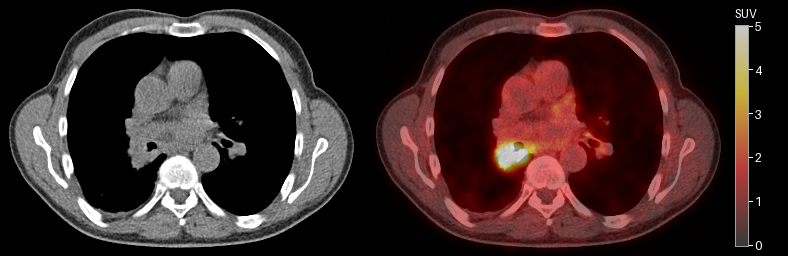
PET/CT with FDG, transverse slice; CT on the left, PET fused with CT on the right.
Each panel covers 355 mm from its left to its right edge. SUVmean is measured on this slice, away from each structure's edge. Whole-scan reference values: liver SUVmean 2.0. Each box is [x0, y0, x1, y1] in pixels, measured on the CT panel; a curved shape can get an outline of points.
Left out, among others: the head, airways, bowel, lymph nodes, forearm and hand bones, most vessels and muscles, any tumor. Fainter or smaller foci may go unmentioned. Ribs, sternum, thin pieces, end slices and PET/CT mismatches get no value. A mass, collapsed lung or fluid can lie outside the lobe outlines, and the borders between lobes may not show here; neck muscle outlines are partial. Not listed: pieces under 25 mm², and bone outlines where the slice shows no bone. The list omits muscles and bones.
Thoracic level.
On this slice:
Left lower lobe: [202, 126, 295, 214]; SUVmean about 0.5, well below the liver
Right lower lobe: [68, 123, 164, 213]; SUVmean about 0.6, well below the liver
Right middle lobe: [116, 137, 127, 146]
Left upper lobe: [168, 32, 294, 140]; SUVmean about 0.5, well below the liver
Right upper lobe: [67, 34, 175, 143]; SUVmean about 0.4, well below the liver
Left atrium: [173, 121, 189, 137]
Aorta: [135, 75, 170, 113] and [193, 144, 220, 173]; SUVmean about 1.4, below the liver
Pulmonary artery: [168, 61, 201, 99] and [131, 123, 160, 148] and [236, 144, 244, 153]; SUVmean about 1.5, below the liver
A focus of increased uptake lies in the chest, right of the midline, next to the right lower lobe and the pulmonary artery, at [127, 144, 168, 171]; peak over SUV 5, where the scale ends.